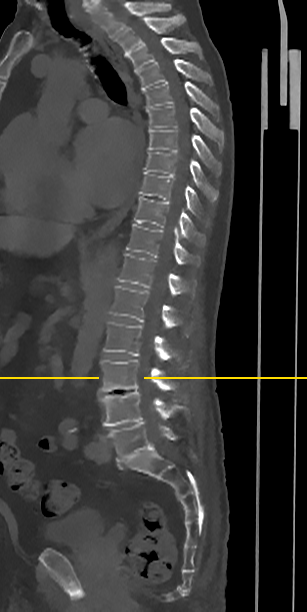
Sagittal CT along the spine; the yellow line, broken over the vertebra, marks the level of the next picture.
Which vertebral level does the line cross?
The line runs through the body of L3.
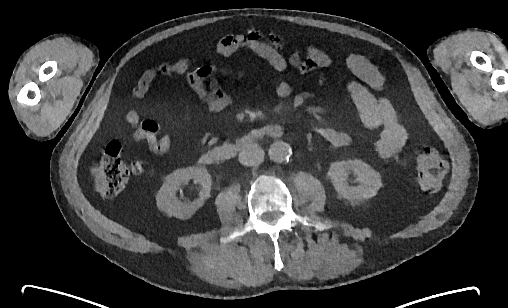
Axial CT, soft-tissue window.
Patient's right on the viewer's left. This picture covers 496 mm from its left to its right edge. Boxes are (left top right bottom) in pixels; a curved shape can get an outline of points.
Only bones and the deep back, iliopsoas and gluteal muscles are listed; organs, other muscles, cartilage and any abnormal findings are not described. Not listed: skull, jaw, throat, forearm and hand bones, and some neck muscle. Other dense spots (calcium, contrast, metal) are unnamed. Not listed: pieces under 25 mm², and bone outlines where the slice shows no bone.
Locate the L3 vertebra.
Outline 262,175 278,178 287,187 290,210 294,214 329,226 316,228 291,219 290,227 282,228 276,240 283,264 279,270 274,267 273,240 264,231 259,233 253,228 227,242 220,240 250,219 248,194 254,181.
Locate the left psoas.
At (293 174 323 213).
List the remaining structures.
Right psoas: (216 186 241 222)
Right deep back muscles: (193 237 272 283)
Left deep back muscles: (284 231 356 277)